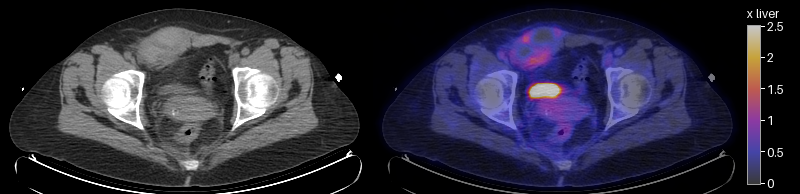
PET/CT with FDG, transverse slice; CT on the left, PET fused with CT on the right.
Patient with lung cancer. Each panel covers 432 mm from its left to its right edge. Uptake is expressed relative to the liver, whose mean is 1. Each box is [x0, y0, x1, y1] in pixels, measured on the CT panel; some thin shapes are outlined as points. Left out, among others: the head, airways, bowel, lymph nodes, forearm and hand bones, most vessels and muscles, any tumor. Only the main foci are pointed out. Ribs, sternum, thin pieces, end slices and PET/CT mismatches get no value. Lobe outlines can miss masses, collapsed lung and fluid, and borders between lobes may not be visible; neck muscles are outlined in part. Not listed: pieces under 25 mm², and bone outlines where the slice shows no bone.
The slice passes through the pelvis.
Urinary bladder: [160, 85, 183, 93]. Left external iliac or femoral artery: [241, 48, 249, 55]. Right external iliac or femoral artery at [124, 52, 131, 59]. Left external iliac or femoral vein: [229, 53, 239, 66]. The right external iliac or femoral vein is at [131, 58, 135, 65]. The left gluteus maximus is at outline 304,103 308,103 314,117 313,125 307,130 252,148 221,163 212,163 213,154 224,144, mean uptake 0.2 times the liver's. Right gluteus maximus, outline 67,109 158,149 168,159 168,165 162,166 101,141 65,131 60,125 60,119, mean uptake 0.3 times the liver's. The left gluteus medius is at [287, 60, 308, 107], mean uptake 0.2 times the liver's. The right gluteus medius is at [61, 67, 84, 111], mean uptake 0.3 times the liver's. The left gluteus minimus is at [278, 59, 291, 103]. The right gluteus minimus is at [83, 73, 103, 111]. The left iliopsoas is at [241, 45, 272, 67], mean uptake 0.2 times the liver's. Right iliopsoas, [99, 49, 129, 70], mean uptake 0.3 times the liver's. Left hip bone around the acetabulum [233, 67, 264, 129]: mean uptake 0.4 times the liver's. The right ilium and acetabulum are at [109, 70, 143, 128], mean uptake 0.4 times the liver's. Coccyx or lowest sacrum at [182, 161, 198, 169]. Left femur [245, 73, 275, 107]: mean uptake 0.1 times the liver's. Right femur, [102, 77, 130, 107], mean uptake 0.1 times the liver's.